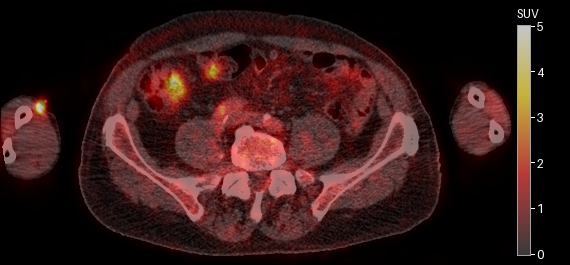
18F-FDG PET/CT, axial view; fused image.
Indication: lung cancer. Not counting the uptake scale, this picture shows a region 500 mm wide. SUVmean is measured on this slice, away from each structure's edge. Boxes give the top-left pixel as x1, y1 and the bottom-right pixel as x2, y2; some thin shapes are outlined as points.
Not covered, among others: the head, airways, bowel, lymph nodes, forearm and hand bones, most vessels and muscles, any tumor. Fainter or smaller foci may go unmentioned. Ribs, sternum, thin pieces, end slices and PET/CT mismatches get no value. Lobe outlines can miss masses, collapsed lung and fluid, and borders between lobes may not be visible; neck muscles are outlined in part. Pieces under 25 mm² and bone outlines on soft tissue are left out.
The slice passes through the pelvis.
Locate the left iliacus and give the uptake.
Outline 381,124 385,124 385,136 376,153 351,170 332,170 337,164 364,154 372,135; SUVmean 0.7.
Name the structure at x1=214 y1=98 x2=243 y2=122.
Right iliac artery, SUVmean 1.9.
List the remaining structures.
Left deep back muscles: x1=264 y1=201 x2=308 y2=237; SUVmean 0.6
Right iliacus: x1=154 y1=163 x2=180 y2=174
Left psoas: x1=291 y1=115 x2=337 y2=162; SUVmean 0.7
Right psoas: x1=177 y1=120 x2=219 y2=165; SUVmean 0.7
Sacrum: x1=194 y1=174 x2=220 y2=190 and x1=278 y1=171 x2=293 y2=182 and x1=295 y1=169 x2=313 y2=182 and x1=224 y1=175 x2=231 y2=185
Right iliac vein: x1=215 y1=114 x2=237 y2=127
Vertebra: x1=232 y1=126 x2=285 y2=170 and x1=271 y1=178 x2=290 y2=196 and x1=226 y1=180 x2=248 y2=199; SUVmean 1.7
Right deep back muscles: x1=206 y1=197 x2=250 y2=239; SUVmean 0.6
Left ilium: outline 397,111 410,115 416,124 419,137 416,151 413,154 401,153 346,188 331,201 318,220 311,206 323,191 324,175 350,174 364,166 377,153 392,115; SUVmean 0.9
Right gluteus medius: x1=107 y1=157 x2=179 y2=211; SUVmean 0.6
Right ilium: outline 117,112 125,118 134,147 149,166 164,177 193,178 199,188 196,199 203,209 199,219 192,220 168,191 106,145 104,124; SUVmean 1.1
Left gluteus medius: x1=334 y1=155 x2=407 y2=208; SUVmean 0.6
Left iliac vein: x1=240 y1=112 x2=280 y2=131
Left iliac artery: x1=263 y1=114 x2=283 y2=130
Focal uptake in or next to an elbow, forearm or hand, at x1=37 y1=103 x2=43 y2=111: peak above SUV 5, the top of the scale.